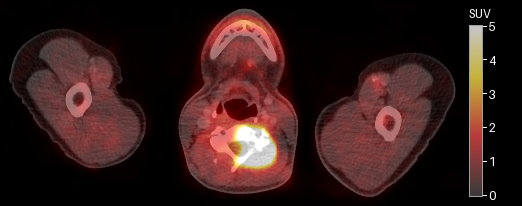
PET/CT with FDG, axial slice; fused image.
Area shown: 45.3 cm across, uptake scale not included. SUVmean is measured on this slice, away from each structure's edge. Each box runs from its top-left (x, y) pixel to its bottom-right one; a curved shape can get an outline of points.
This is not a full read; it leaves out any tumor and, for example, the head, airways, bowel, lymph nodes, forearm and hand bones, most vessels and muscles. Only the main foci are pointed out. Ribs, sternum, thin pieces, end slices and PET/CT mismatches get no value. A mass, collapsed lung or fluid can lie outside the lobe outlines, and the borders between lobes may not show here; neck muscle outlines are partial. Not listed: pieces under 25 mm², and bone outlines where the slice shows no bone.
Level of the middle cervical spine.
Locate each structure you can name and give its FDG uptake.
[{"structure": "left humerus", "location": "(375, 107) to (400, 142)", "uptake": "mean SUV 1.1"}, {"structure": "right humerus", "location": "(66, 83) to (91, 117)", "uptake": "mean SUV 0.9"}, {"structure": "cervical vertebra", "location": "outline (234, 125) (245, 125) (251, 128) (257, 139) (260, 138) (261, 128) (263, 128) (268, 133) (265, 136) (268, 143) (264, 144) (260, 151) (255, 149) (251, 152) (232, 171) (235, 164) (234, 158) (222, 149) (220, 151) (215, 149) (211, 139) (218, 135) (212, 134) (215, 128) (222, 128) (220, 135) (217, 136) (222, 139) (226, 130)", "uptake": "overlapped by the focus"}]
There is a focus of increased uptake at the edge of the spine (peak above the display maximum of SUV 5), at (234, 124) to (276, 168).